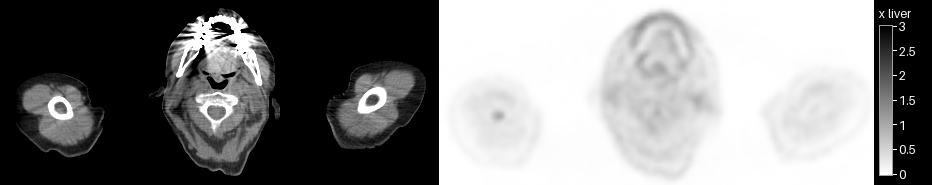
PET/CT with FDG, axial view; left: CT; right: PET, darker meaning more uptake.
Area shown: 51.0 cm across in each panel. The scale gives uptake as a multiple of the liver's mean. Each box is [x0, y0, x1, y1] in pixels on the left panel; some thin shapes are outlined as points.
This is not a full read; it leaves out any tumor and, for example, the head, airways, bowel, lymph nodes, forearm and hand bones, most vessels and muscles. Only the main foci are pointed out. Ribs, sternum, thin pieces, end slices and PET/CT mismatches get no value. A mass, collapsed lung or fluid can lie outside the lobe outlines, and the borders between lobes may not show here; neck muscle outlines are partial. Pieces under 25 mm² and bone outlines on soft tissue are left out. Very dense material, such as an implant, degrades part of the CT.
Level of the upper cervical spine.
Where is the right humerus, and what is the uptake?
At [48, 96, 72, 119]; mean uptake 0.4 times the liver's.
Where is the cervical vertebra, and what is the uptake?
Outline 217,92 235,97 236,103 231,106 228,115 216,124 214,131 211,121 201,111 202,105 196,98 202,94; mean uptake 0.6 times the liver's.
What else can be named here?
Left humerus: [358, 87, 386, 112]; mean uptake 0.3 times the liver's